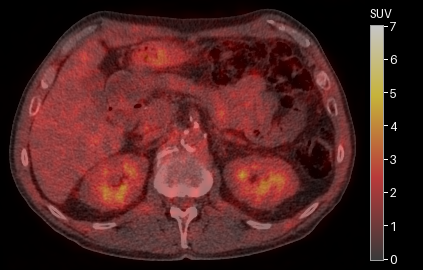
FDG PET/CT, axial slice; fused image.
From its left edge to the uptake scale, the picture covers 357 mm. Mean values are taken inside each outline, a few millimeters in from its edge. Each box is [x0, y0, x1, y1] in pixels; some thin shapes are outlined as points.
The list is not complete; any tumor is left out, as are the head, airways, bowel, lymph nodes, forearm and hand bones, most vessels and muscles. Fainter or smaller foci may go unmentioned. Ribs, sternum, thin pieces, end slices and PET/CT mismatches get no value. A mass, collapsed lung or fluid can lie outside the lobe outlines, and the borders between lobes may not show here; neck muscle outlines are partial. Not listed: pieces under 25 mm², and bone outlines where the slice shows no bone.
Abdominal level.
| Structure | Location | Uptake |
|---|---|---|
| left adrenal gland | [216, 131, 243, 143] | - |
| gallbladder | [82, 68, 104, 107] | SUVmean about 1.4 |
| left kidney | [224, 156, 298, 207] | SUVmean about 2.4 |
| right kidney | [79, 156, 147, 210] | SUVmean about 2.4 |
| liver | [30, 41, 123, 203] and [108, 36, 135, 46] | SUVmean about 1.7 |
| pancreas | [139, 97, 174, 129] and [196, 88, 226, 112] | SUVmean about 1.6 |
| stomach | [112, 42, 191, 100] | SUVmean about 2.0 |
| aorta | [181, 127, 204, 147] | SUVmean about 1.8 |
| inferior vena cava | [142, 128, 163, 141] | - |
| left deep back muscles | [190, 214, 261, 250] | SUVmean about 0.7 |
| right deep back muscles | [101, 216, 177, 249] | SUVmean about 0.7 |
| left psoas | [212, 187, 217, 198] | - |
| right psoas | [147, 184, 158, 203] | - |
| vertebra | [161, 150, 172, 155] and [155, 170, 212, 197] and [170, 208, 197, 247] | SUVmean about 1.3 |
| right ribs | [30, 97, 40, 113] and [22, 148, 27, 164] and [47, 205, 64, 218] and [93, 224, 114, 227] | - |
| left ribs | [318, 74, 329, 87] and [327, 99, 337, 113] and [338, 145, 343, 161] and [301, 202, 317, 217] and [248, 221, 271, 227] | - |